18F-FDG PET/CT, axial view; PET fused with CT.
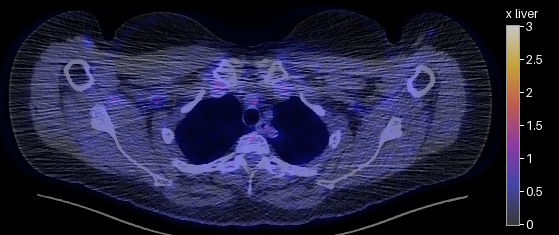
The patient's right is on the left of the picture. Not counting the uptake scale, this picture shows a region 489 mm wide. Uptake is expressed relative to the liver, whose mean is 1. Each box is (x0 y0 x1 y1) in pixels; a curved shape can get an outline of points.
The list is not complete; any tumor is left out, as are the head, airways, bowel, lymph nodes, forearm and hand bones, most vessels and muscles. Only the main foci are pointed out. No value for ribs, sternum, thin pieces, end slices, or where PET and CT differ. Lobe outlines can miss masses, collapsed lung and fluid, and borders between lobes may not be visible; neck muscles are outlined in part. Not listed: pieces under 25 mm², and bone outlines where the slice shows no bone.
The slice passes through the thoracic inlet.
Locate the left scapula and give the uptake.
Outline 392,117 401,120 399,137 386,141 366,166 332,187 320,183 321,179 333,180 366,162 376,151 380,135; mean uptake 0.4 times the liver's.
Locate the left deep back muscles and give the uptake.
At (255 172 285 192); mean uptake 0.4 times the liver's.
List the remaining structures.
Right ribs: (181 90 204 112) and (161 129 173 143) and outline 236,150 236,153 218,169 211,171 183,171 172,161 176,159 185,164 200,166 228,156
Right deep back muscles: (215 170 245 192); mean uptake 0.3 times the liver's
Vertebrae (parts of two levels): (237 132 268 152) and (220 155 245 172) and (258 156 284 177) and (246 170 254 177) and (248 179 251 192); mean uptake 0.7 times the liver's
Right scapula: outline 96,105 103,105 106,109 124,152 165,178 167,184 156,185 146,172 120,151 107,132 93,128 90,109; mean uptake 0.5 times the liver's
Left upper lobe: (270 100 324 162); mean uptake 0.3 times the liver's
Right humerus: (64 59 94 91); mean uptake 0.2 times the liver's
Right upper lobe: (180 97 248 162); mean uptake 0.2 times the liver's
Left clavicle: (263 61 289 85); mean uptake 0.3 times the liver's
Left ribs: (300 93 324 115) and (329 132 339 148) and outline 269,154 292,166 314,170 314,174 300,175 287,172 273,161
Right clavicle: (212 60 238 86); mean uptake 0.4 times the liver's
Left humerus: (406 65 434 97); mean uptake 0.3 times the liver's
Sternum: (255 59 269 71) and (229 59 244 66)